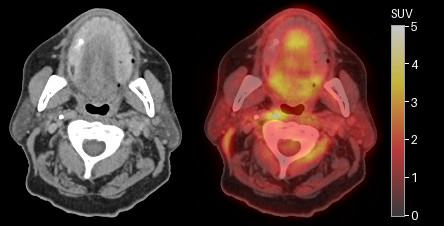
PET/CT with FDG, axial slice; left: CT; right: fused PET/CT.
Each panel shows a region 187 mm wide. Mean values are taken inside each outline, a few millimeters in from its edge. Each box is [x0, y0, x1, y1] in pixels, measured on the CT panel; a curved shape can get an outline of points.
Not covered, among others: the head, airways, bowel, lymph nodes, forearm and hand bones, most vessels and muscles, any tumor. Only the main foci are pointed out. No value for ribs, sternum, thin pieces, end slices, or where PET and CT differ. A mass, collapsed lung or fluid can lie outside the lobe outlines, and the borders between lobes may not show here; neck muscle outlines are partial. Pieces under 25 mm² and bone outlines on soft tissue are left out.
Level of the upper cervical spine.
On this slice:
Cervical vertebra: [68, 120, 123, 177]; mean SUV 1.8
There is a focus of increased uptake at the level of the upper neck, right of the midline, next to the spine (SUV up to 4.7 here), at [73, 111, 90, 119]. A focus of increased uptake lies at the level of the upper neck, over 4 cm in front of the spine, near the midline, at [93, 36, 109, 46]; SUV up to 3.7 here. Focal uptake at the level of the upper neck, right of the midline, in front of the spine, at [77, 76, 89, 89]: SUV up to 3.7 here.